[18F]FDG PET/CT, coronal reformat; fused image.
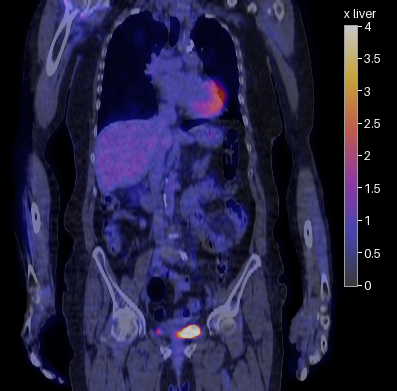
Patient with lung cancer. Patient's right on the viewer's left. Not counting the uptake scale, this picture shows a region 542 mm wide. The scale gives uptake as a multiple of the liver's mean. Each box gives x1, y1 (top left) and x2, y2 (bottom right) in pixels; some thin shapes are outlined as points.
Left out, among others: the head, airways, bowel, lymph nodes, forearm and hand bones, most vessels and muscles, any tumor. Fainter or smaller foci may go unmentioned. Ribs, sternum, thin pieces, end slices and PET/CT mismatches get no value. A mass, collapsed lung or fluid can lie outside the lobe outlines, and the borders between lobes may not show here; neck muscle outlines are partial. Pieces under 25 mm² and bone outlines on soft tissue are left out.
The plane lies in the middle of the trunk.
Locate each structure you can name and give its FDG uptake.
Outlined structures:
- Bladder: x1=158 y1=328 x2=197 y2=337; peak above the display maximum of 4 x liver
- Liver: x1=95 y1=119 x2=173 y2=193 and x1=191 y1=125 x2=204 y2=134; mean uptake on this slice 1.1 times the whole liver's mean
- Lower lobe of the left lung: x1=182 y1=122 x2=199 y2=130 and x1=225 y1=113 x2=241 y2=121
- Lower lobe of the right lung: x1=97 y1=66 x2=156 y2=130; about 0.3 x liver
- Middle lobe of the right lung: outline 114,63 130,63 131,66 144,66 143,74 150,75 149,83 151,87 145,87 145,84 141,83 127,68 123,68 122,65 114,65
- Upper lobe of the left lung: x1=191 y1=19 x2=240 y2=115; about 0.3 x liver
- Upper lobe of the right lung: x1=106 y1=13 x2=167 y2=65; about 0.3 x liver
- Pancreas: x1=193 y1=156 x2=209 y2=177; about 0.5 x liver
- Stomach with its contents: x1=195 y1=125 x2=223 y2=149 and x1=179 y1=138 x2=193 y2=143; about 0.9 x liver
- Left lobe of the thyroid: x1=179 y1=0 x2=184 y2=21
- Heart muscle: outline 200,81 213,81 218,91 222,108 219,115 215,115 214,118 188,118 186,115 187,109 189,109 190,113 211,113 214,108 215,103 209,88 203,87; up to 2.4 x liver
- Left atrium: x1=160 y1=72 x2=197 y2=108; about 0.7 x liver
- Right atrium: x1=162 y1=103 x2=171 y2=108
- Left ventricle: x1=188 y1=84 x2=214 y2=112; about 1.2 x liver
- Aorta: x1=163 y1=175 x2=174 y2=218 and x1=177 y1=41 x2=189 y2=49; about 0.8 x liver
- Left iliac artery: x1=179 y1=250 x2=193 y2=265 and x1=206 y1=288 x2=211 y2=296
- Left common iliac vein: x1=165 y1=253 x2=178 y2=262
- Left iliac vein: x1=206 y1=297 x2=211 y2=306
- Right common iliac vein: x1=152 y1=247 x2=160 y2=268
- Right iliac vein: x1=141 y1=288 x2=145 y2=299
- IVC: x1=149 y1=147 x2=164 y2=243 and x1=154 y1=103 x2=176 y2=134; about 0.8 x liver
- Pulmonary artery: x1=150 y1=59 x2=181 y2=71 and x1=183 y1=53 x2=197 y2=65; about 0.7 x liver
- Left gluteus medius: x1=253 y1=272 x2=266 y2=318; about 0.3 x liver
- Right gluteus medius: x1=83 y1=263 x2=100 y2=334; about 0.3 x liver
- Left gluteus minimus: x1=242 y1=278 x2=253 y2=324; about 0.3 x liver
- Right gluteus minimus: x1=99 y1=275 x2=110 y2=327; about 0.4 x liver
- Left iliopsoas muscle: outline 243,263 245,263 244,271 233,290 228,294 225,302 222,303 222,306 214,306 213,297 215,291 218,291 219,288 227,288 234,281 and x1=227 y1=328 x2=243 y2=359; about 0.3 x liver
- Right iliopsoas muscle: outline 142,253 148,253 148,268 145,281 138,291 136,302 132,302 113,281 110,272 112,272 117,282 121,282 122,278 128,278 128,281 132,282 136,263 and x1=114 y1=347 x2=125 y2=362; about 0.4 x liver
- Left iliac bone and acetabulum: outline 253,253 258,256 260,265 254,268 246,278 238,300 237,312 235,315 226,315 222,319 219,331 209,334 206,324 207,319 214,310 225,306 228,297 231,296 234,288 241,281 247,263; about 0.4 x liver
- Left pubis: x1=184 y1=344 x2=195 y2=356
- Right iliac bone and acetabulum: outline 95,247 100,247 102,250 104,265 111,281 114,282 128,300 134,303 134,306 143,316 145,334 139,334 138,325 134,324 130,318 113,318 113,300 105,278 95,262 93,255; about 0.4 x liver
- Right pubis: x1=160 y1=347 x2=170 y2=359
- Left clavicle: x1=228 y1=0 x2=235 y2=5
- Left femur: x1=220 y1=319 x2=235 y2=334
- Right femur: x1=110 y1=316 x2=137 y2=340 and x1=102 y1=338 x2=105 y2=340; about 0.3 x liver
- Left humerus: x1=273 y1=3 x2=282 y2=18
- Right humerus: outline 64,0 86,0 85,8 82,8 81,12 78,12 71,19 58,65 53,74 47,74 49,50 65,15; about 0.5 x liver
- Left scapula: x1=249 y1=3 x2=255 y2=12
- Right scapula: x1=81 y1=0 x2=107 y2=18; about 0.6 x liver
- Right ribs: x1=131 y1=9 x2=138 y2=15 and x1=115 y1=19 x2=122 y2=27 and x1=107 y1=34 x2=110 y2=40 and x1=103 y1=50 x2=105 y2=55 and x1=100 y1=63 x2=103 y2=68 and x1=98 y1=72 x2=102 y2=80 and x1=97 y1=84 x2=101 y2=93 and x1=97 y1=100 x2=99 y2=108 and x1=94 y1=125 x2=96 y2=134 and x1=91 y1=153 x2=93 y2=162 and x1=93 y1=188 x2=96 y2=196
- Left ribs: x1=205 y1=13 x2=211 y2=18 and x1=221 y1=25 x2=227 y2=30 and x1=232 y1=34 x2=238 y2=43 and x1=236 y1=47 x2=240 y2=55 and x1=238 y1=63 x2=241 y2=71 and x1=239 y1=75 x2=242 y2=83 and x1=239 y1=94 x2=243 y2=102 and x1=242 y1=116 x2=247 y2=124 and x1=247 y1=141 x2=250 y2=152 and x1=248 y1=169 x2=252 y2=177
On PET there is increased uptake at x1=176 y1=325 x2=200 y2=337, in or next to the bladder (peak above the display maximum of 4 x liver).